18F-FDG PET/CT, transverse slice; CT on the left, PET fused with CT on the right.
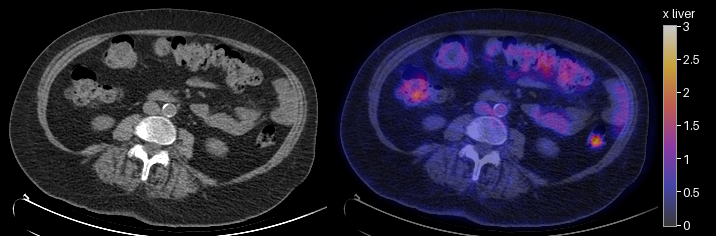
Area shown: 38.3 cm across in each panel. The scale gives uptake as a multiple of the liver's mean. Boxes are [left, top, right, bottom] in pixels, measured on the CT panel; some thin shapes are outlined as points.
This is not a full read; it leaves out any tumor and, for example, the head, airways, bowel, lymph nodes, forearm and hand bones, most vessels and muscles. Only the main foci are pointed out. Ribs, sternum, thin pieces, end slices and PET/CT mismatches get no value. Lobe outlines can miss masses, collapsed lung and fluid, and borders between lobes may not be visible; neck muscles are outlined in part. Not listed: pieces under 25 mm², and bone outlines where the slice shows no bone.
Abdominal level.
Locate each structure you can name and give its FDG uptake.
The left kidney is at [206, 138, 228, 155]. Right kidney at [92, 116, 114, 129]. Aorta: [162, 103, 175, 115]. Inferior vena cava: [143, 101, 160, 114]. Left deep back muscles, [150, 166, 194, 198], mean uptake 0.3 times the liver's. The right deep back muscles are at [95, 152, 138, 188], mean uptake 0.4 times the liver's. Left psoas [178, 130, 192, 157]: mean uptake 0.3 times the liver's. Right psoas, [113, 115, 137, 139], mean uptake 0.5 times the liver's. The vertebrae (parts of two levels) are at [136, 117, 175, 144] and [128, 145, 140, 156] and outline 137,149 141,149 149,160 156,155 161,155 164,158 164,163 154,162 148,168 145,179 142,179 144,162 135,155 and [162, 151, 168, 164], mean uptake 0.6 times the liver's.
Further areas of uptake in the abdomen or pelvis: [262, 138, 267, 143]; peak uptake 2.7 times the liver's mean.